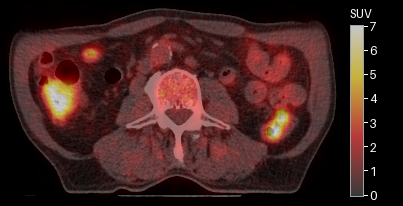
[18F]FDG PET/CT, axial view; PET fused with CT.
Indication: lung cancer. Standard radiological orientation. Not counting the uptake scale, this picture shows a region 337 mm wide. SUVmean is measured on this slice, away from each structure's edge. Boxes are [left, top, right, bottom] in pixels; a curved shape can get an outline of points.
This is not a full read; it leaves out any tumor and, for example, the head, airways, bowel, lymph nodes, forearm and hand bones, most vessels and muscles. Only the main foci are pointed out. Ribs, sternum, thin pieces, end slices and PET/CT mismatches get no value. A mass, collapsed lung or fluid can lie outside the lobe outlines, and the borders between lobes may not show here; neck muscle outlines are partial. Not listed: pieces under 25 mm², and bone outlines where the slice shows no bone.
Abdominal level.
The aorta is at [150, 42, 171, 62], SUVmean about 1.5. Inferior vena cava: [138, 57, 152, 73]. Left deep back muscles, [186, 132, 255, 178], SUVmean about 0.9. The right deep back muscles are at [102, 131, 172, 178], SUVmean about 0.9. The left psoas is at [204, 79, 237, 121], SUVmean about 0.9. Right psoas [118, 79, 146, 121]: SUVmean about 0.8. Vertebra outline 173,69 181,69 195,77 201,108 213,119 229,126 201,124 197,128 182,130 180,159 175,156 175,132 168,125 161,127 156,121 137,128 127,127 153,110 155,99 150,96 153,88 146,88 150,79 155,74 161,76: SUVmean about 2.4.
There is increased uptake outside the named organs at [44, 81, 72, 117] (peak over SUV 7, where the scale ends). Uptake is also increased at [267, 110, 288, 138] (peak over SUV 7, where the scale ends).